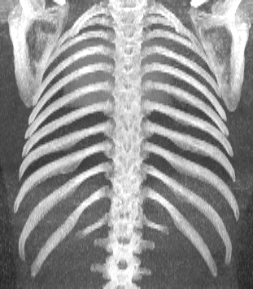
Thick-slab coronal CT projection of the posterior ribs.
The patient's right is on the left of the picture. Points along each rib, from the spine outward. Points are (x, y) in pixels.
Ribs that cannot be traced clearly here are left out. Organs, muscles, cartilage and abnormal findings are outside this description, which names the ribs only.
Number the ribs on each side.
Right 1st rib: (98, 10) (78, 21)
Right 2nd rib: (98, 20) (57, 45)
Right 3rd rib: (99, 33) (78, 38) (58, 54)
Right 4th rib: (99, 48) (78, 55) (57, 69)
Right 5th rib: (99, 66) (78, 73) (57, 86)
Right 6th rib: (98, 86) (78, 94) (57, 104)
Right 7th rib: (99, 106) (78, 113) (57, 123)
Right 8th rib: (99, 128) (78, 136) (57, 144)
Right 9th rib: (98, 147) (77, 158) (56, 166)
Right 10th rib: (98, 169) (77, 181) (55, 197)
Right 11th rib: (97, 194) (75, 216) (53, 240)
Right 12th rib: (96, 225)
Left 1st rib: (156, 8) (177, 20)
Left 2nd rib: (157, 20) (199, 45)
Left 3rd rib: (157, 32) (178, 38) (199, 54)
Left 4th rib: (157, 49) (178, 58) (199, 69)
Left 5th rib: (157, 66) (178, 73) (198, 85)
Left 6th rib: (157, 85) (178, 94) (199, 103)
Left 7th rib: (157, 106) (178, 115) (199, 123)
Left 8th rib: (157, 129) (178, 139) (198, 146)
Left 9th rib: (157, 149) (177, 162) (198, 171)
Left 10th rib: (156, 173) (176, 189) (197, 201)
Left 11th rib: (155, 195) (175, 217) (195, 238)
Left 12th rib: (154, 225)